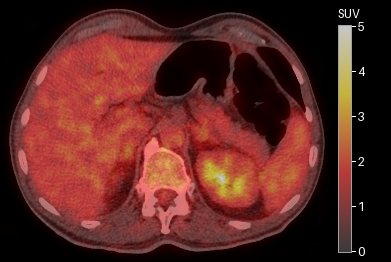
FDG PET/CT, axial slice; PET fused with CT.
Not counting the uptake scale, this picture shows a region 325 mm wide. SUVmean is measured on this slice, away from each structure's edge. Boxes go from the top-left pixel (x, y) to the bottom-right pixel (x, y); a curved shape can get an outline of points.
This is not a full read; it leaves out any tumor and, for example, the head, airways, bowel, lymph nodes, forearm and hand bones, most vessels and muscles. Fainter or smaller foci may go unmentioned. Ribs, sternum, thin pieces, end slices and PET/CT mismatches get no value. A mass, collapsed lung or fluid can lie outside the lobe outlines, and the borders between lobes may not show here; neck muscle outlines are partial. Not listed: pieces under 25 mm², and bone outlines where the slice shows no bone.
Abdomen.
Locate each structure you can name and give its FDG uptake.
| Structure | Location | Uptake |
|---|---|---|
| left adrenal | (193, 126) to (215, 141) | - |
| right adrenal | (118, 151) to (132, 161) | - |
| left kidney | (196, 151) to (258, 207) | mean SUV 2.5 |
| right kidney | (112, 172) to (123, 185) | - |
| liver | (25, 34) to (177, 218) | mean SUV 1.8 |
| pancreas | outline (199, 105) (214, 106) (244, 131) (257, 132) (268, 143) (268, 156) (259, 161) (252, 153) (216, 136) (199, 118) (196, 111) | mean SUV 1.5 |
| spleen | (259, 117) to (308, 208) | mean SUV 2.0 |
| stomach with its contents | (153, 39) to (235, 102) | mean SUV 0.3 |
| aorta | (159, 120) to (184, 147) | mean SUV 1.9 |
| IVC | (119, 122) to (149, 150) | mean SUV 1.8 |
| portal or splenic vein | (108, 108) to (134, 121) | - |
| left paraspinal muscles | (173, 211) to (227, 239) | mean SUV 0.9 |
| right paraspinal muscles | (101, 213) to (158, 238) | mean SUV 0.9 |
| vertebrae (parts of two levels) | (139, 139) to (189, 215) and (159, 206) to (183, 233) and (147, 208) to (154, 215) | mean SUV 2.3 |
| right ribs | (36, 66) to (46, 82) and (22, 108) to (29, 124) and (19, 149) to (26, 171) and (39, 197) to (57, 213) and (81, 220) to (99, 227) | - |
| left ribs | (293, 66) to (301, 82) and (305, 108) to (311, 119) and (310, 146) to (317, 165) and (281, 194) to (298, 212) and (230, 221) to (249, 228) | - |
Increased uptake in or close to the left kidney lies at (216, 173) to (225, 183); peak above the display maximum of SUV 5.